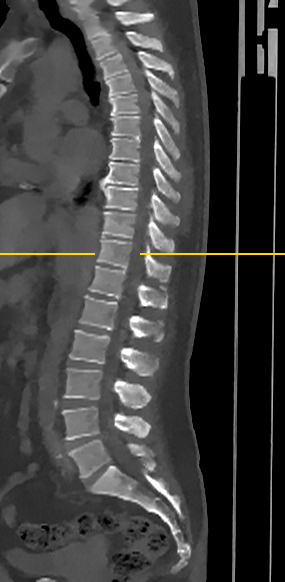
The yellow line on this side view shows where the following axial slice lies.
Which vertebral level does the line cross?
Level: T11.
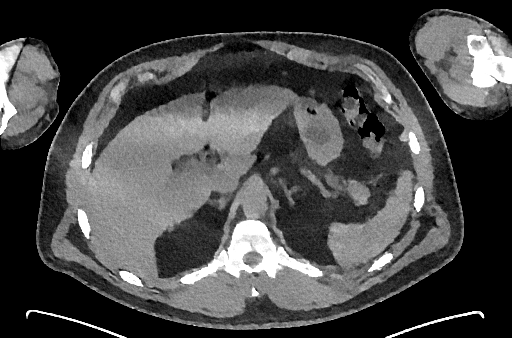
Transverse CT slice, soft-tissue window.
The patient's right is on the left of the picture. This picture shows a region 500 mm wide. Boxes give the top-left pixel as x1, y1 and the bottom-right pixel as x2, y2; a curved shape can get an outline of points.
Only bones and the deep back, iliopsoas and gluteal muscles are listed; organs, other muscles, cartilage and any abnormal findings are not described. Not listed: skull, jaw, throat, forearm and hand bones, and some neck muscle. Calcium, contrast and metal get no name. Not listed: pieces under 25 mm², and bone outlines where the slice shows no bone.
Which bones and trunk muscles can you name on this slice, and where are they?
Anatomy:
T11 vertebra: x1=226 y1=220 x2=280 y2=276
Left 8th rib: x1=409 y1=133 x2=419 y2=152
Left 9th rib: x1=415 y1=189 x2=424 y2=211
Left 10th rib: x1=369 y1=253 x2=391 y2=271
Left 11th rib: outline 279,248 289,258 308,264 322,271 324,275 309,275 280,262 276,256
Right 8th rib: x1=83 y1=146 x2=91 y2=168
Right 9th rib: x1=78 y1=210 x2=90 y2=238
Right 10th rib: x1=120 y1=272 x2=142 y2=286
Right 11th rib: outline 223,251 227,255 227,260 214,271 193,282 178,282 181,277 207,267
Left humerus: x1=474 y1=75 x2=495 y2=87
Right humerus: x1=0 y1=83 x2=16 y2=131
Left deep back muscles: x1=260 y1=270 x2=344 y2=306
Right deep back muscles: x1=172 y1=273 x2=248 y2=312